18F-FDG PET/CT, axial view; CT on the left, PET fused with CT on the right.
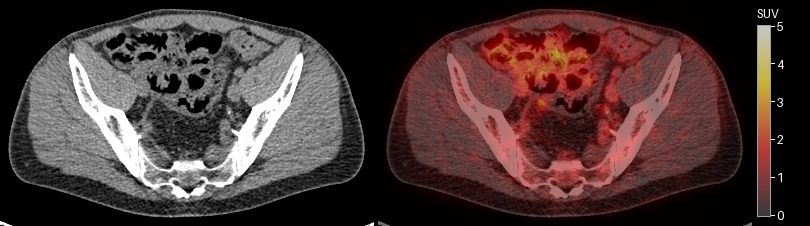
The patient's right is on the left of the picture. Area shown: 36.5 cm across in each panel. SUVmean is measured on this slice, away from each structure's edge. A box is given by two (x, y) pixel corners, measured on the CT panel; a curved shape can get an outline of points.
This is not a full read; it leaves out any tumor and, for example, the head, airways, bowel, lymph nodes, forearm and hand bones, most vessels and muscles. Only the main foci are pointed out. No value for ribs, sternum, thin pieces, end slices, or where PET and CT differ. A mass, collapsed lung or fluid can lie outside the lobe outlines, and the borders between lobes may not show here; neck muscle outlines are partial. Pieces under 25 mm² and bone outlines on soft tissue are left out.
Pelvis.
Left iliac artery at (235, 68)-(243, 76). Right iliac artery: (130, 70)-(138, 79). Left iliac vein: (227, 82)-(240, 101). Right iliac vein at (138, 79)-(148, 96). Left gluteus maximus outline (332, 133) (335, 134) (335, 149) (325, 161) (236, 192) (235, 187) (241, 180) (270, 160) (303, 150): SUVmean about 0.5. Right gluteus maximus, outline (39, 140) (103, 160) (137, 180) (145, 195) (133, 195) (98, 179) (53, 166) (36, 152), SUVmean about 0.5. Left gluteus medius, (269, 60)-(337, 152), SUVmean about 0.6. The right gluteus medius is at (30, 63)-(109, 153), SUVmean about 0.5. Left gluteus minimus, (283, 60)-(315, 121), SUVmean about 0.6. Right gluteus minimus outline (59, 56) (65, 57) (75, 98) (94, 120) (97, 129) (90, 129) (73, 118) (62, 104) (56, 82) (56, 59): SUVmean about 0.7. Left iliopsoas, (238, 40)-(297, 102), SUVmean about 0.7. Right iliopsoas (76, 45)-(135, 107): SUVmean about 0.8. Left ilium, outline (298, 54) (302, 54) (302, 67) (289, 104) (275, 120) (251, 164) (239, 175) (236, 162) (238, 133) (246, 124) (253, 106) (268, 99) (280, 87), SUVmean about 1.0. The right ilium is at outline (70, 54) (85, 71) (92, 92) (102, 102) (123, 111) (137, 136) (137, 172) (127, 169) (98, 123) (79, 102), SUVmean about 1.0. Sacrum, (139, 145)-(235, 196), SUVmean about 1.2.